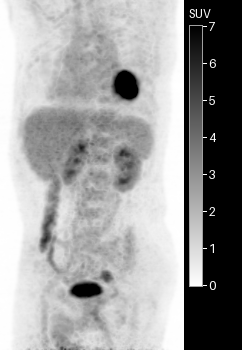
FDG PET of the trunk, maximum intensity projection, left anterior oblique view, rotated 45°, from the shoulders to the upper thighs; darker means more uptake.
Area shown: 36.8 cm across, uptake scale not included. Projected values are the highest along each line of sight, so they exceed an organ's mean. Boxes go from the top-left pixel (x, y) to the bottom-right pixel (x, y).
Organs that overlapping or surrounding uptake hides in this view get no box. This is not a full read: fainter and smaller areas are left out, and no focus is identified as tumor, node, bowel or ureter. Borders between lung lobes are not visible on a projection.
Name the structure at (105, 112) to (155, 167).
Spleen, around SUV 2.7 as projected.
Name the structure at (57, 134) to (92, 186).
Right kidney, SUV up to 6.4 here.
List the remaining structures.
Liver: (19, 106) to (98, 183); around SUV 3.0 as projected
Left kidney: (109, 142) to (142, 192); SUV up to 5.9 here
Bladder: (64, 280) to (105, 300); peak above the display maximum of SUV 7
Increased uptake in the chest, left of the midline covers (110, 68) to (140, 101) (peak above the display maximum of SUV 7).
Further increased uptake at (40, 212) to (54, 248) and (100, 271) to (112, 281) (brightest of these: SUV up to 5.9 here) lies outside the named organs, though on this projection it may overlap them.